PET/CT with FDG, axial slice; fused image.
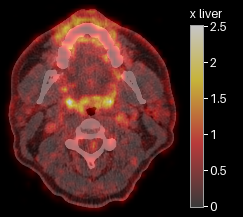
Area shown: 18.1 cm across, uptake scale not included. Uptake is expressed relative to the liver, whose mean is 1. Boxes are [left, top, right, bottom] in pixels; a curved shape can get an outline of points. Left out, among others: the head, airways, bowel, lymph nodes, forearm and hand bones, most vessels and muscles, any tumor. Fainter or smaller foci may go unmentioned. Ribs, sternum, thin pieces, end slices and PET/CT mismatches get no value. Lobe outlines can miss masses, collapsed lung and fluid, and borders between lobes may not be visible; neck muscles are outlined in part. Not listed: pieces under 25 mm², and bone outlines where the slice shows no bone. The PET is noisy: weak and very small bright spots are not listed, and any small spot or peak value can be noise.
Level of the upper cervical spine.
Cervical vertebrae (parts of two levels): [80, 119, 99, 127] and outline 100,125 104,128 104,136 115,140 115,147 100,153 90,167 87,160 76,150 67,147 65,142 76,136 77,127 84,133 93,134 100,129.
There is a focus of increased uptake at the level of the upper neck, right of the midline, in front of the spine (peak above 2.5 times the liver's mean, the top of the scale), at [65, 98, 89, 111]. A focus of increased uptake lies at the level of the upper neck, left of the midline, in front of the spine, at [92, 91, 115, 107]; peak above 2.5 times the liver's mean, the top of the scale.